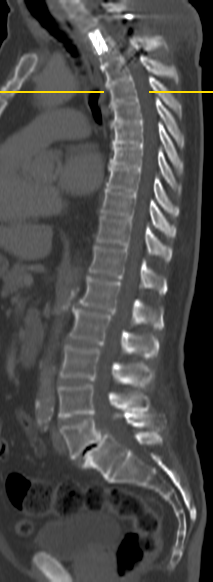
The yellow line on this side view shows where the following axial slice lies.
Level: T5.
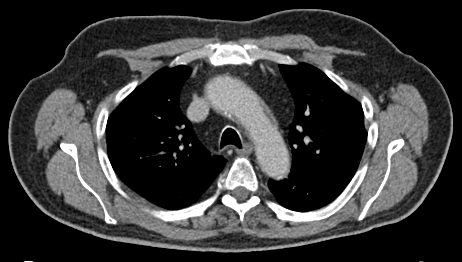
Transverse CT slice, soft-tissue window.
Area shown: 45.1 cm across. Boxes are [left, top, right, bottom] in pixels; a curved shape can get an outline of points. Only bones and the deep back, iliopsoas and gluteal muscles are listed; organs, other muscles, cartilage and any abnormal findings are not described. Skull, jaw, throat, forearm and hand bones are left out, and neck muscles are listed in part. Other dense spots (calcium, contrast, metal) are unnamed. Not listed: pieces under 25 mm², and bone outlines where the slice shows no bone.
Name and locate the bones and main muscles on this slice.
T5: [225, 158, 257, 189] and outline 225,195 238,204 247,203 254,198 257,198 258,202 250,206 243,213 241,219 241,215 232,206 225,205 222,202 222,198. Sternum at [210, 45, 253, 65]. The left scapula is at outline 397,139 401,139 403,144 390,156 387,177 363,217 359,219 366,203 376,193 385,176 388,167 388,145. Right scapula: outline 62,143 70,143 75,146 80,176 99,197 105,210 115,222 105,220 102,205 79,179 75,160 61,148. Left paraspinal muscles at [245, 207, 280, 229]. Right paraspinal muscles at [198, 207, 237, 229]. The right ribs are at [170, 56, 178, 65] and [116, 83, 135, 102] and [97, 110, 107, 137] and outline 99,152 103,152 106,156 118,186 126,195 117,191 108,180 102,168 and outline 212,198 213,200 199,214 180,219 164,219 156,214 156,212 177,212 189,209. Left ribs at [287, 56, 295, 63] and [325, 70, 347, 91] and [362, 98, 372, 117] and [368, 124, 377, 148] and outline 364,167 363,177 349,199 323,219 281,218 269,205 272,203 299,213 317,212 334,203.